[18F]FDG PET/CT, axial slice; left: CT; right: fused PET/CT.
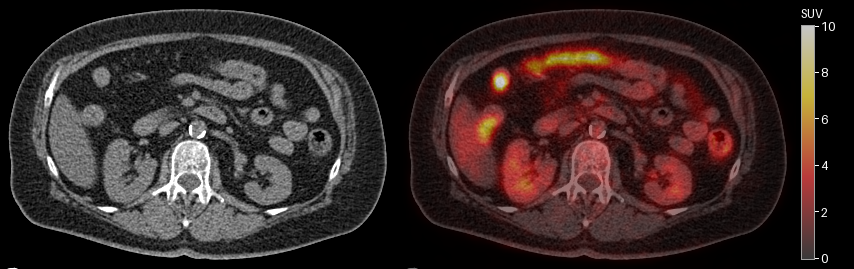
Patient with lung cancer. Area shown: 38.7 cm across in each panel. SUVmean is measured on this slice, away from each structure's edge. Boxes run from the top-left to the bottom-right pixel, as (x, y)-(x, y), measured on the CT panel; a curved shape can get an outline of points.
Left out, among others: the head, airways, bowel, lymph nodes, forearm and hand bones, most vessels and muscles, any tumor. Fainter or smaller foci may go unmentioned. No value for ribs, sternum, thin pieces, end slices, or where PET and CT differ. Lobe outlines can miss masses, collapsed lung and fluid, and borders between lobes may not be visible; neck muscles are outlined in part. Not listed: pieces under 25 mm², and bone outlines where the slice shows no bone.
Abdomen.
Outlined structures:
- Left kidney: (245, 155)-(291, 205); SUVmean 2.8
- Right kidney: (103, 138)-(156, 202); SUVmean 3.4
- Liver: (49, 95)-(94, 186); SUVmean 2.1 away from the focus
- Aorta: (189, 119)-(207, 137); SUVmean 2.3
- Inferior vena cava: (160, 121)-(177, 135)
- Left deep back muscles: (194, 201)-(256, 238); SUVmean 0.7
- Right deep back muscles: (120, 199)-(181, 235); SUVmean 0.8
- Left psoas: (214, 169)-(217, 181)
- Right psoas: (162, 158)-(167, 180)
- Vertebra: (152, 141)-(222, 203); SUVmean 2.1
- Right ribs: (45, 81)-(54, 103) and (48, 156)-(56, 174) and (98, 207)-(116, 211)
- Left ribs: (331, 158)-(339, 178) and (268, 207)-(287, 214)
Increased uptake in or close to the left kidney lies at (271, 187)-(278, 192); peak SUV 4.3 in this picture. Increased uptake in or close to the right kidney lies at (109, 159)-(118, 169) and (113, 170)-(133, 192); highest among them: peak SUV 5.3 in this picture.
There is a focus of increased uptake at the edge of the liver (peak SUV 7.7 in this picture), at (76, 116)-(98, 142).
Further areas of uptake in the abdomen or pelvis: (125, 50)-(211, 74), (92, 72)-(108, 91) and (323, 145)-(328, 152); highest among them: peak above SUV 10, the top of the scale.